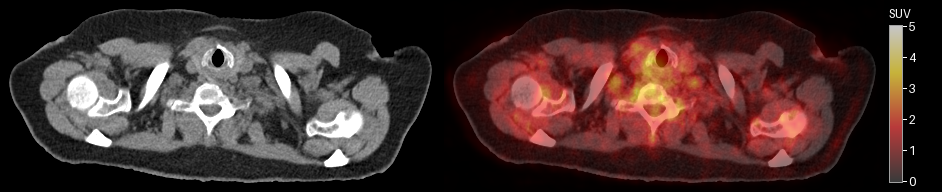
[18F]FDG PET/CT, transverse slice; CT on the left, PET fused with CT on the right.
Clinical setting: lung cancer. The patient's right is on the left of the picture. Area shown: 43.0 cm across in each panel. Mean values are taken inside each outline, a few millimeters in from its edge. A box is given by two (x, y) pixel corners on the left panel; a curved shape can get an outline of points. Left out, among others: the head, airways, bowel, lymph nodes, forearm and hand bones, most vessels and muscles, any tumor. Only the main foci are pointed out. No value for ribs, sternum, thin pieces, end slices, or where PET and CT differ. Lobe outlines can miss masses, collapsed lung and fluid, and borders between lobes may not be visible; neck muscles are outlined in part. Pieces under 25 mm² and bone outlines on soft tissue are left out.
Lower neck and top of the chest.
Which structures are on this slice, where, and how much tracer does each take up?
Outlined structures:
Left thyroid lobe: (232, 55)-(242, 73)
Right thyroid lobe: (192, 54)-(200, 70)
Left deep back muscles: (217, 119)-(241, 144); SUVmean 1.3
Right deep back muscles: (177, 116)-(204, 139); SUVmean 1.2
Left clavicle: (274, 64)-(290, 101)
Right clavicle: outline (163, 62) (168, 63) (167, 69) (151, 98) (145, 105) (139, 107) (151, 75)
Left humerus: (344, 110)-(364, 136)
Right humerus: (67, 75)-(100, 112); SUVmean 1.0
Left scapula: (307, 112)-(345, 139) and (325, 149)-(347, 166); SUVmean 1.4
Right scapula: (85, 90)-(130, 116) and (86, 129)-(110, 145); SUVmean 1.7
Vertebrae (parts of two levels): (195, 83)-(214, 95) and outline (214, 87) (234, 105) (241, 102) (248, 103) (248, 106) (218, 119) (210, 130) (194, 110) (172, 109) (175, 100) (193, 102) (195, 96) (208, 99) (214, 95)